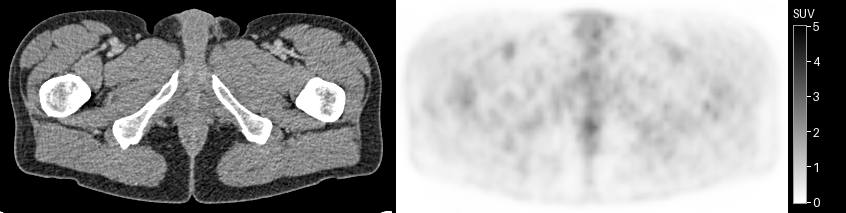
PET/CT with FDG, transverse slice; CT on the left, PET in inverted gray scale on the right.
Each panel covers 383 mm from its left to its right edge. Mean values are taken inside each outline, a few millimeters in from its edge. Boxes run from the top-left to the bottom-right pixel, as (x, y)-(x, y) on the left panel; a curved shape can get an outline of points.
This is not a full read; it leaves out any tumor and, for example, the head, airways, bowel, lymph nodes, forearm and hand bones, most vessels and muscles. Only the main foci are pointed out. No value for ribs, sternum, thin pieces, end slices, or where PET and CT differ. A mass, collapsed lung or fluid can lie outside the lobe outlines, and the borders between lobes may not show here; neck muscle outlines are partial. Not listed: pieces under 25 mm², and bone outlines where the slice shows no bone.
Pelvis.
The left gluteus maximus is at (220, 128)-(356, 184), mean SUV 0.6. Right gluteus maximus, (36, 123)-(164, 182), mean SUV 0.6. Left iliopsoas muscle: (293, 65)-(307, 79). Right iliopsoas muscle (79, 57)-(101, 79): mean SUV 0.9. Left ischiopubic ramus and ischium outline (211, 76) (226, 86) (243, 108) (269, 120) (272, 125) (266, 141) (259, 144) (245, 136) (239, 123) (214, 92): mean SUV 1.1. The right ischiopubic ramus and ischium are at outline (177, 71) (175, 90) (149, 117) (138, 141) (127, 147) (120, 146) (113, 132) (114, 122) (141, 110), mean SUV 1.1. Left femur (296, 78)-(345, 121): mean SUV 1.1. Right femur (39, 74)-(90, 117): mean SUV 1.2.